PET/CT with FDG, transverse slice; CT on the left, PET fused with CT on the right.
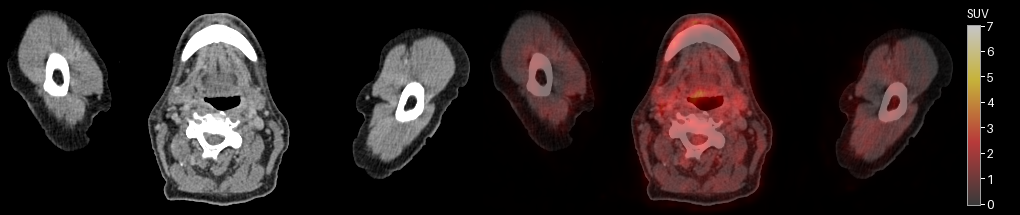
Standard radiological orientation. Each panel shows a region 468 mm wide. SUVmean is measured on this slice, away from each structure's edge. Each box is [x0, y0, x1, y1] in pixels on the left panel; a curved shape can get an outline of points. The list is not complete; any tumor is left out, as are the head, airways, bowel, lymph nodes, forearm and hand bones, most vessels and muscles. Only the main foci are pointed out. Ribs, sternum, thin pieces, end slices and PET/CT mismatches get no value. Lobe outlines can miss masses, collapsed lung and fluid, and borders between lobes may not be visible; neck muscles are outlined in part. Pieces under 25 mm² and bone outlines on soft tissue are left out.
Level of the upper cervical spine.
Left humerus [396, 81, 423, 121]: mean SUV 1.1. Right humerus [44, 52, 68, 95]: mean SUV 0.7. Cervical vertebra, [187, 114, 240, 157], mean SUV 1.6.
Focal uptake at the level of the upper neck, near the midline, in front of the spine, at [207, 90, 222, 102]: SUV up to 3.5 here.